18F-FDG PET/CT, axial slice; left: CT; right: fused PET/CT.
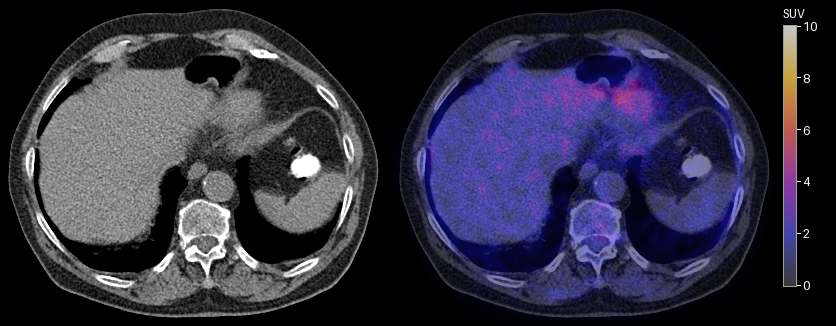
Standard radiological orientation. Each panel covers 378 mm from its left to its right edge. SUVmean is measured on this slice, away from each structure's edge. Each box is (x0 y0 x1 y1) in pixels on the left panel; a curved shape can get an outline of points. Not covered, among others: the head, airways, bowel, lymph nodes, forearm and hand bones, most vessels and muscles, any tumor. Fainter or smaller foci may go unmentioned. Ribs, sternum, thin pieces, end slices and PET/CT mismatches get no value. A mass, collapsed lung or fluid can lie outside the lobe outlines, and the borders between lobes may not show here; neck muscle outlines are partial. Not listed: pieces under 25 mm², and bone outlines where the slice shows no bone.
Level of the lung bases and upper abdomen.
[{"structure": "liver", "location": "(38 67 211 243)", "uptake": "SUVmean 1.9"}, {"structure": "left lower lobe", "location": "outline 243,172 251,205 267,226 302,241 320,234 336,218 327,240 310,253 277,262 252,256 244,248 235,223 235,211 241,202 237,178 and (240 158 245 170)", "uptake": "SUVmean 0.6"}, {"structure": "right lower lobe", "location": "outline 175,171 185,180 185,185 174,203 168,245 163,256 150,267 137,271 98,270 75,256 60,239 75,248 88,248 92,254 140,248 152,237 163,211 164,183 and (40 107 53 130)", "uptake": "SUVmean 0.8"}, {"structure": "right middle lobe", "location": "(50 78 79 108)"}, {"structure": "spleen", "location": "(255 175 337 233)", "uptake": "SUVmean 1.4"}, {"structure": "stomach", "location": "(181 52 246 88)", "uptake": "SUVmean 1.3; within 1 cm of its outline or inside it: peak SUV 4.9 in this picture"}, {"structure": "myocardium", "location": "(234 112 266 150)"}, {"structure": "right ventricle", "location": "(214 94 257 123)"}, {"structure": "aorta", "location": "(203 171 234 200)", "uptake": "SUVmean 1.6"}, {"structure": "inferior vena cava", "location": "(155 146 183 177)", "uptake": "SUVmean 1.5"}, {"structure": "left deep back muscles", "location": "(215 261 273 296)", "uptake": "SUVmean 1.0"}, {"structure": "right deep back muscles", "location": "(140 264 199 300)", "uptake": "SUVmean 1.0"}, {"structure": "vertebra", "location": "(178 200 230 242) and outline 194,246 203,254 208,254 214,248 225,251 222,257 211,261 208,277 200,262 186,259 186,254 191,252", "uptake": "SUVmean 1.9"}, {"structure": "right ribs", "location": "(44 78 66 110) and (26 147 34 174) and (37 212 62 250) and (154 254 171 271) and (94 274 131 287)"}, {"structure": "left ribs", "location": "(315 84 337 106) and (343 135 353 157) and (338 186 351 225) and (237 248 257 267) and (284 257 319 276)"}]